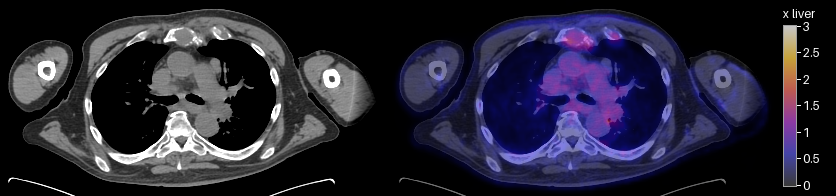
PET/CT with FDG, axial view; CT on the left, PET fused with CT on the right.
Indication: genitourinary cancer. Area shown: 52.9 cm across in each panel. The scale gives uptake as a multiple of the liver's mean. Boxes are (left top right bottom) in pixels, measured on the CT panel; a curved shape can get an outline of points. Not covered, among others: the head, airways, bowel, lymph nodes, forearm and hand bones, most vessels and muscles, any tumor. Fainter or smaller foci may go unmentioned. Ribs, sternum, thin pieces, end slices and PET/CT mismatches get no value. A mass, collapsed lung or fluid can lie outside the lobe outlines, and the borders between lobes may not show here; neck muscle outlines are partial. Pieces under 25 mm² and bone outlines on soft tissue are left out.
Thoracic level.
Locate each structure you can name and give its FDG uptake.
Anatomy and uptake:
- Lower lobe of the left lung: (208 117 262 149); about 0.5 x liver
- Lower lobe of the right lung: (99 110 166 153); about 0.3 x liver
- Upper lobe of the left lung: (200 41 274 126); about 0.3 x liver
- Upper lobe of the right lung: (91 44 165 127); about 0.3 x liver
- Aorta: (168 53 195 77) and (194 110 217 135); about 0.9 x liver
- Pulmonary artery: (194 64 226 114); about 0.9 x liver
- Left paraspinal muscles: (184 153 209 165); about 0.4 x liver
- Right paraspinal muscles: (153 153 177 167); about 0.4 x liver
- Left humerus: (323 69 339 87); about 0.2 x liver
- Right humerus: (38 61 55 80); about 0.3 x liver
- Left scapula: (262 148 273 157)
- Right scapula: (96 156 108 170)
- Sternum: (164 28 183 41)
- Vertebrae (parts of two levels): (167 111 192 135) and (184 137 206 155) and (157 138 179 157); about 0.6 x liver
- Right ribs: (126 32 144 45) and (96 63 106 77) and (85 99 91 113) and (90 126 100 143) and outline 165,132 168,140 153,155 126,164 109,154 141,153 156,143
- Left ribs: (214 27 225 39) and (252 44 264 55) and (270 68 278 85) and (271 104 279 121) and outline 195,132 208,143 227,151 242,150 261,140 261,143 253,153 241,159 232,159 207,151 193,138
There is a focus of increased uptake in the chest, near the midline, next to the sternum (up to 1.5 x liver), at (176 39 181 43).